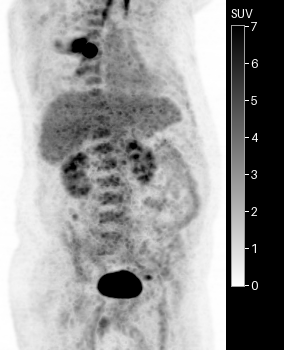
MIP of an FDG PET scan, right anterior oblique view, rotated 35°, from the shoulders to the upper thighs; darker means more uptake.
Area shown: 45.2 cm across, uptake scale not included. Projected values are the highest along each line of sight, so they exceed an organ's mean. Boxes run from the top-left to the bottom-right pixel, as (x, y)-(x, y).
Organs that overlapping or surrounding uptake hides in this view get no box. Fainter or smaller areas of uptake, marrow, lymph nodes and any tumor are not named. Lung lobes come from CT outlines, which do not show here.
From top to bottom:
- Liver: (37, 90)-(164, 173); around SUV 4.0 as projected
- Spleen: (114, 92)-(184, 135); around SUV 3.4 as projected
- Left kidney: (120, 137)-(158, 188); peak above the display maximum of SUV 7
- Right kidney: (58, 151)-(95, 200); peak above the display maximum of SUV 7
- Bladder: (95, 268)-(144, 300); peak above the display maximum of SUV 7
An area of increased uptake lies in the chest, right of the midline, covering (66, 32)-(102, 62); peak above the display maximum of SUV 7. A focus of increased uptake lies in the lower neck, left of the midline, at (123, 0)-(130, 15); peak above the display maximum of SUV 7. There is a focus of increased uptake in the lower neck or upper chest, near the midline (peak above the display maximum of SUV 7), at (98, 0)-(113, 26). There is a focus of increased uptake over the spine (SUV up to 6.5 here), at (93, 142)-(114, 154). A focus of increased uptake lies over the spine, at (91, 128)-(111, 140); SUV up to 6.3 here. Focal uptake in the chest, right of the midline, at (75, 65)-(89, 77): SUV up to 5.8 here.
Further increased uptake at (143, 274)-(152, 279) (peak above the display maximum of SUV 7) lies outside the named organs, though on this projection it may overlap them.